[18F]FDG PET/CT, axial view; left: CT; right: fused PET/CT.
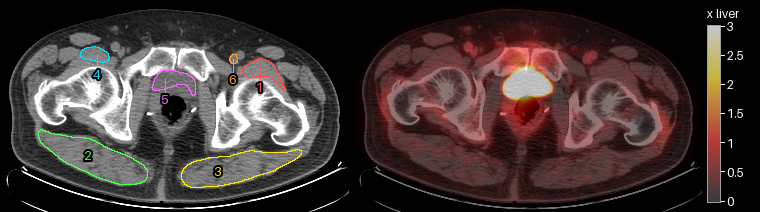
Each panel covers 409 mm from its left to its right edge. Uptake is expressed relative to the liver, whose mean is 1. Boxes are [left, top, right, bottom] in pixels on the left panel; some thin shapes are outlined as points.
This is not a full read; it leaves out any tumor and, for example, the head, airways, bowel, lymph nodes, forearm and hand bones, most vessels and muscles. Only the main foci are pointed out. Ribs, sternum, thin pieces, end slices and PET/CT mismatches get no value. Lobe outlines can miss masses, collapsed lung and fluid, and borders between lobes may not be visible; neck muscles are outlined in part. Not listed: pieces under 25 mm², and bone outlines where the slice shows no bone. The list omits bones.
Pelvis.
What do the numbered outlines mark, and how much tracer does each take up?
1: left iliopsoas, mean uptake 0.3 times the liver's
2: right gluteus maximus, mean uptake 0.3 times the liver's
3: left gluteus maximus, mean uptake 0.3 times the liver's
4: right iliopsoas, mean uptake 0.4 times the liver's
5: urinary bladder, peak over 3 x liver, where the scale ends
6: left femoral vein
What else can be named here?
Left femoral artery: [237, 51, 244, 59]
Right femoral artery: [111, 42, 118, 51]
Right femoral vein: [117, 49, 123, 55]